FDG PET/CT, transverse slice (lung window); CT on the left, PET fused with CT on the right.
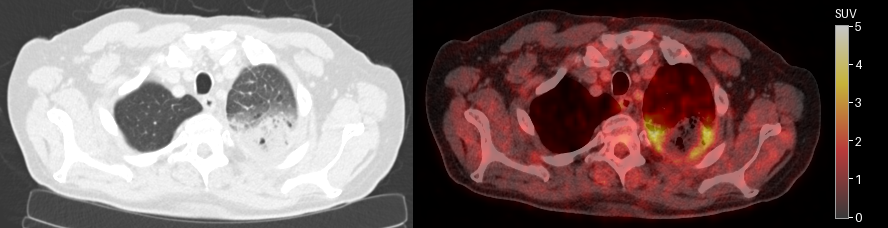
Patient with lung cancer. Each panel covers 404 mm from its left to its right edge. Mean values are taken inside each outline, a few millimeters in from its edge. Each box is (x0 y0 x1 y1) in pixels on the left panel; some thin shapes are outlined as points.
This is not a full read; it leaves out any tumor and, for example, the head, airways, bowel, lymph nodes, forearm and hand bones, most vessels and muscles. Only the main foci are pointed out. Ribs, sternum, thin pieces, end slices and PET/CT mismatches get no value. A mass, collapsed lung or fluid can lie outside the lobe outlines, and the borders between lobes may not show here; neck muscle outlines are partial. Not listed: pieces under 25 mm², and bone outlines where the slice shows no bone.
Level of the thoracic inlet.
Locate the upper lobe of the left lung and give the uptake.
At (226 64 302 126) and (248 142 266 144); mean SUV 1.1.
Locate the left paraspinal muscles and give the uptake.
At (210 168 242 191); mean SUV 1.4.
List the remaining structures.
Left ribs: (244 37 276 63) and (298 86 309 114) and (224 132 230 143) and (280 144 306 167)
Right paraspinal muscles: (163 163 200 188); mean SUV 1.4
Sternum: (184 31 234 50)
Right ribs: (120 69 148 94) and (101 109 117 134) and outline 182,132 185,134 183,143 161,154 154,162 135,163 127,159 160,151 175,141
Right scapula: outline 54,108 69,116 74,139 84,152 94,160 129,167 136,176 134,179 77,162 69,167 63,181 57,180 54,174 64,160 64,138 61,129 48,117 48,112; mean SUV 1.1
Upper lobe of the right lung: (113 81 202 151); mean SUV 0.5
Left clavicle: (220 47 235 63)
Vertebrae (parts of two levels): (186 114 219 133) and (167 134 226 180); mean SUV 1.4
Left scapula: outline 348,124 362,124 363,130 345,142 327,172 329,185 340,192 329,196 317,184 308,181 285,191 284,184 296,177 292,176 294,173 317,171 336,156 343,130; mean SUV 1.0
Right clavicle: (163 45 191 66); mean SUV 1.4
There is a focus of increased uptake in the lower neck or upper chest, left of the midline, next to the upper lobe of the left lung (SUV up to 4.2 here), at (228 118 247 150). There is a focus of increased uptake in the lower neck or upper chest, left of the midline, next to the upper lobe of the left lung (SUV up to 3.9 here), at (285 126 295 148). There is a focus of increased uptake in the lower neck or upper chest, left of the midline (SUV up to 3.1 here), at (274 149 281 155).